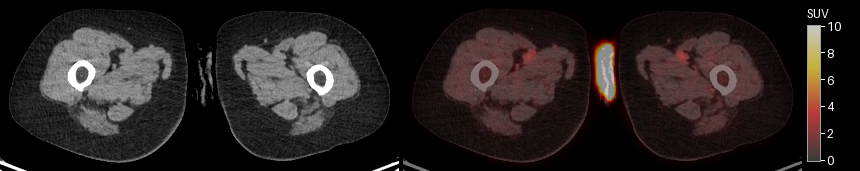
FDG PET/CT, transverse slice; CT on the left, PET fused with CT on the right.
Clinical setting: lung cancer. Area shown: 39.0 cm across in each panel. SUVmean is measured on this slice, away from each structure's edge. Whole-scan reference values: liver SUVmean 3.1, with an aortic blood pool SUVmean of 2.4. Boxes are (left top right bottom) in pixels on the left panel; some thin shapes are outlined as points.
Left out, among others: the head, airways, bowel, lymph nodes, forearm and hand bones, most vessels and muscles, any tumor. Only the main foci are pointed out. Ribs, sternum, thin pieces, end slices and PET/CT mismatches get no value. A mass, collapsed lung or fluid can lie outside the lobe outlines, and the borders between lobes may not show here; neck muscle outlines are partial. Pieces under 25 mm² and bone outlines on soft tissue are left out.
Level of the upper thighs, below the pelvic bones.
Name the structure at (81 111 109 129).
Right gluteus maximus, SUVmean 0.8.
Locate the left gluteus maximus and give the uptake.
At (298 108 323 131); SUVmean 0.8.
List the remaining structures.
Left femur: (306 64 333 94); SUVmean 0.8
Right femur: (67 60 95 90); SUVmean 0.8
An area of increased uptake lies in the region below the hip bones, near the midline, covering (191 43 212 100); peak above SUV 10, the top of the scale.